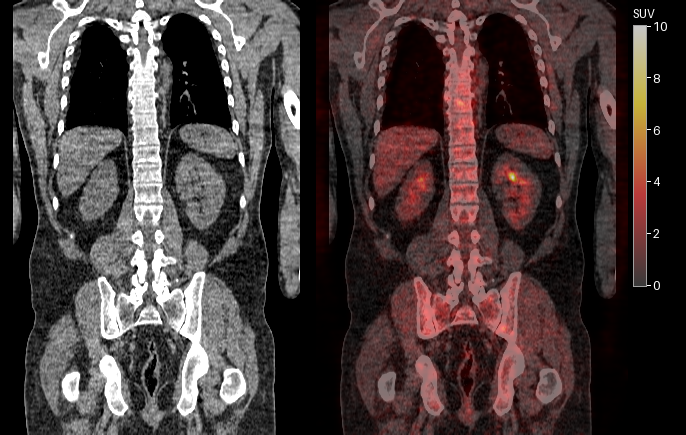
18F-FDG PET/CT, coronal reformat; left: CT; right: fused PET/CT.
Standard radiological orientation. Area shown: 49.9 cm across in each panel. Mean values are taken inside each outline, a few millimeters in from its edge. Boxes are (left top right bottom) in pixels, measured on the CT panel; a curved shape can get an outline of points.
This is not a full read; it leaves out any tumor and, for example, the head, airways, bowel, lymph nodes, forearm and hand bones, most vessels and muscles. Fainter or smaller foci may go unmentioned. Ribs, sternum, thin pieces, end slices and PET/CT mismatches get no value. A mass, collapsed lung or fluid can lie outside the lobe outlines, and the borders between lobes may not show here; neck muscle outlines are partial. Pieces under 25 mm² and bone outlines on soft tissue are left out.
The plane lies in the back part of the trunk.
Left kidney, (174 154 225 228), mean SUV 1.6. Right kidney, (79 159 118 220), mean SUV 1.9. The liver is at (57 127 121 196), mean SUV 1.8. Lower lobe of the left lung, (162 37 229 126), mean SUV 0.4. The lower lobe of the right lung is at (66 49 128 132), mean SUV 0.5. Upper lobe of the left lung, (162 13 211 46), mean SUV 0.3. The upper lobe of the right lung is at (80 24 126 61), mean SUV 0.3. Spleen (179 124 234 156): mean SUV 1.2. Aorta: (160 62 171 96). Left paraspinal muscles (144 0 162 14): mean SUV 1.2. The right paraspinal muscles are at (113 0 134 20), mean SUV 0.9. The left gluteus maximus is at (247 341 253 372) and (220 424 232 434). The right gluteus maximus is at (44 317 74 381) and (66 422 84 434), mean SUV 0.7. Left gluteus medius, (204 276 248 366), mean SUV 1.1. Right gluteus medius, (74 279 98 336), mean SUV 1.3. Left gluteus minimus: (209 345 223 363). Left psoas muscle (163 191 181 254): mean SUV 0.6. Right psoas muscle (117 189 131 235): mean SUV 0.8. Left pelvic bone (177 272 207 415): mean SUV 1.9. Right pelvic bone (98 354 126 415): mean SUV 1.6. Right iliac bone, (97 276 119 338), mean SUV 2.6. Sacrum, (157 289 185 331) and (115 292 142 333) and (135 307 160 323), mean SUV 2.2. Left femur (220 367 245 404): mean SUV 0.7. The right femur is at (62 371 78 400), mean SUV 0.5. The left humerus is at (284 90 299 126), mean SUV 1.1. The left scapula is at outline 194,0 198,0 202,4 213,4 216,0 223,0 220,4 221,12 231,21 234,35 243,37 243,44 240,50 236,50 230,22 220,12 213,8 204,8, mean SUV 1.0. The right scapula is at outline 54,0 64,0 70,9 79,7 84,0 86,0 86,3 78,14 68,16 54,30 48,43 47,66 41,68 38,61 38,52 47,50 48,37 57,22 63,18 62,11 53,5, mean SUV 0.7. Vertebrae (parts of 17 levels), (135 0 142 6) and (131 9 150 21) and (120 21 138 33) and (143 21 156 29) and (131 32 137 44) and (148 32 154 50) and (133 49 140 65) and (145 51 154 65) and (131 66 154 81) and (131 82 156 96) and (131 97 154 113) and (132 114 156 128) and (132 129 158 143) and (132 146 160 162) and (132 165 160 181) and (133 184 162 201) and (134 204 161 224) and (132 231 142 243) and (155 231 162 241) and (130 249 145 282) and (153 249 174 276) and (153 272 170 293) and (132 274 146 293), mean SUV 2.4. Right ribs at (77 17 92 25) and (107 19 119 29) and (68 32 76 42) and (120 34 129 42) and (65 47 72 57) and (127 47 132 53) and (63 62 69 72) and (130 62 132 68) and (62 77 67 87) and (61 96 65 110) and (58 122 62 134) and (53 154 57 168) and (52 197 56 209). Left ribs: (200 15 210 23) and (160 17 168 23) and (213 30 220 40) and (154 32 159 40) and (218 45 224 55) and (154 47 157 55) and (222 60 228 72) and (224 77 231 87) and (228 96 232 106) and (232 122 237 134) and (239 152 243 166) and (240 197 245 207).
Increased uptake in or close to the left kidney lies at (191 172 207 183); peak above the display maximum of SUV 10. On PET there is increased uptake at (102 176 107 181), in or next to the right kidney (SUV up to 5.1 here).
There is a focus of increased uptake in the chest, left of the midline, next to the spine (SUV up to 2.8 here), at (154 86 156 91). Focal uptake in the chest, left of the midline, next to the spine and the aorta, at (154 69 157 72): SUV up to 2.7 here. Uptake next to a vertebra can come from degenerative change or muscle, though infection, inflammation or a tumor can look alike.